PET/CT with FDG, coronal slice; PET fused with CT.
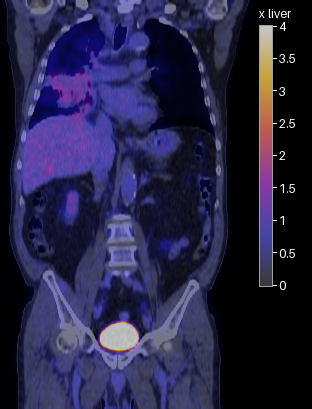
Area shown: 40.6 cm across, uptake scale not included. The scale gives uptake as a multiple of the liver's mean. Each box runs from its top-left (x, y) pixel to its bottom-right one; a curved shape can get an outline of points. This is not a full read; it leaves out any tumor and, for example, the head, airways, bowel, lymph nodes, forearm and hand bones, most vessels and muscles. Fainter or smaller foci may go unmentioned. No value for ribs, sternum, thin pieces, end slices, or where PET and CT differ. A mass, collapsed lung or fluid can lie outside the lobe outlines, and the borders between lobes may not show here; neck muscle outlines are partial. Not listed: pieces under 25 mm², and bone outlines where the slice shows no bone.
The plane lies in the middle of the trunk.
Outlined structures:
- Left adrenal: (141, 175) to (150, 183)
- Bladder: (100, 325) to (137, 349); peak above the display maximum of 4 x liver
- Right kidney: (67, 194) to (77, 221)
- Liver: (21, 116) to (114, 196); mean uptake on this slice 1.0 times the whole liver's mean
- Lower lobe of the left lung: (153, 87) to (213, 130); about 0.1 x liver
- Lower lobe of the right lung: (29, 100) to (55, 127)
- Upper lobe of the left lung: (146, 22) to (200, 111); about 0.2 x liver
- Upper lobe of the right lung: (55, 22) to (99, 68) and (88, 34) to (92, 36); about 0.5 x liver
- Pancreas: (158, 175) to (170, 180)
- Stomach with its contents: (138, 131) to (180, 161); about 0.7 x liver
- Heart muscle: (133, 97) to (157, 127); about 0.6 x liver
- Left atrium: (102, 84) to (140, 121); about 0.8 x liver
- Right atrium: (101, 112) to (104, 118)
- Left ventricle: (135, 106) to (144, 121)
- Aorta: (121, 159) to (136, 202) and (128, 34) to (148, 49); about 0.8 x liver
- Left iliac artery: (134, 278) to (141, 292)
- Left external iliac artery: (148, 312) to (151, 321)
- Right iliac artery: (100, 281) to (104, 286) and (93, 306) to (96, 311)
- Left iliac vein: (122, 275) to (131, 286)
- Left external iliac vein: (143, 315) to (149, 330)
- Right common iliac vein: (105, 272) to (110, 283)
- Right iliac vein: (94, 309) to (100, 317)
- IVC: (91, 156) to (107, 196) and (94, 112) to (111, 139); about 0.8 x liver
- Pulmonary artery: (87, 62) to (144, 80); about 0.8 x liver
- Left gluteus medius: (192, 300) to (207, 336); about 0.3 x liver
- Right gluteus medius: (26, 290) to (46, 339); about 0.4 x liver
- Left gluteus minimus: (182, 300) to (194, 342); about 0.3 x liver
- Right gluteus minimus: (45, 287) to (55, 330); about 0.4 x liver
- Left iliopsoas muscle: (137, 228) to (156, 302) and outline (182, 284) (186, 284) (182, 299) (176, 303) (174, 308) (170, 309) (160, 327) (154, 327) (153, 322) (158, 303) (164, 303) (165, 300) (169, 300) (172, 293) (175, 293) and (164, 350) to (182, 374); about 0.3 x liver
- Right iliopsoas muscle: (56, 234) to (103, 324) and (57, 356) to (71, 374); about 0.4 x liver
- Left iliac bone, acetabulum and pubis: outline (190, 281) (196, 281) (198, 286) (183, 309) (176, 333) (172, 333) (171, 336) (163, 336) (158, 349) (149, 352) (148, 355) (137, 352) (136, 355) (131, 356) (127, 364) (119, 367) (118, 356) (124, 356) (130, 350) (134, 350) (146, 334) (152, 334) (153, 331) (158, 331) (159, 328) (163, 327) (173, 309) (183, 299); about 0.3 x liver
- Right pelvic bone: outline (49, 269) (61, 296) (77, 318) (77, 321) (93, 334) (100, 350) (108, 353) (109, 356) (115, 356) (115, 367) (111, 367) (105, 361) (99, 349) (85, 352) (84, 349) (78, 346) (78, 340) (75, 336) (71, 336) (70, 333) (64, 333) (60, 327) (61, 318) (59, 317) (53, 290) (43, 277); about 0.4 x liver
- Left clavicle: (165, 6) to (174, 11)
- Right clavicle: (76, 0) to (87, 8)
- Left femur: (163, 340) to (171, 352)
- Right femur: (56, 331) to (77, 352); about 0.2 x liver
- Left humerus: (206, 0) to (227, 18); about 0.2 x liver
- Right humerus: (26, 0) to (52, 15); about 0.2 x liver
- Right scapula: (58, 0) to (64, 5)
- Vertebrae (parts of five levels): (119, 0) to (134, 8) and (122, 9) to (126, 11) and (114, 215) to (121, 218) and (108, 225) to (132, 243) and (109, 247) to (135, 264); about 0.6 x liver
- Right ribs: (78, 16) to (90, 24) and (61, 25) to (68, 33) and (49, 44) to (54, 49) and (42, 59) to (46, 65) and (38, 75) to (42, 83) and (34, 91) to (39, 99) and (29, 106) to (33, 115) and (21, 131) to (25, 139) and (18, 159) to (20, 168) and (20, 197) to (22, 202)
- Left ribs: (159, 19) to (170, 24) and (180, 31) to (187, 36) and (192, 47) to (197, 52) and (198, 62) to (202, 71) and (201, 81) to (205, 86) and (205, 97) to (209, 105) and (210, 116) to (214, 124) and (216, 140) to (219, 149) and (217, 165) to (219, 174) and (215, 200) to (217, 205)
Focal uptake in the chest, right of the midline, at (63, 94) to (70, 99): up to 1.5 x liver. Focal uptake in the chest, right of the midline, at (53, 84) to (63, 90): up to 1.4 x liver.